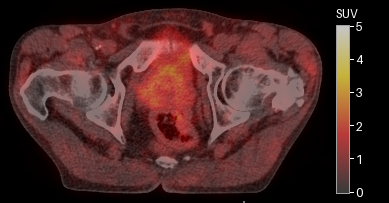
PET/CT with FDG, axial view; PET fused with CT.
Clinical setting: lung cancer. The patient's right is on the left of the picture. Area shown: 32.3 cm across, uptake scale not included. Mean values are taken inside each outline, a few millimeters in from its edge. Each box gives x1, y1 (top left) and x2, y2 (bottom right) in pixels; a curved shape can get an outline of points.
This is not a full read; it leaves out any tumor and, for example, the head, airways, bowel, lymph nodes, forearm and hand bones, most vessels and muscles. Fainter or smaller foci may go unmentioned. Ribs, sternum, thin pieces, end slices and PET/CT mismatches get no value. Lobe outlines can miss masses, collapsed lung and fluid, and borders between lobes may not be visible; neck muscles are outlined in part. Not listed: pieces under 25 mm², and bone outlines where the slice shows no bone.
Pelvic level.
Urinary bladder x1=150 y1=58 x2=190 y2=79: peak SUV 2.8 in this picture. Left femoral artery: x1=230 y1=34 x2=238 y2=44. Right femoral artery: x1=93 y1=39 x2=101 y2=49. Left external iliac or femoral vein x1=213 y1=34 x2=230 y2=52: SUVmean about 0.9. Right femoral vein at x1=102 y1=39 x2=115 y2=53. Left gluteus maximus, x1=181 y1=116 x2=295 y2=183, SUVmean about 0.7. Right gluteus maximus, x1=39 y1=121 x2=147 y2=183, SUVmean about 0.6. Left iliopsoas, x1=236 y1=33 x2=269 y2=61, SUVmean about 1.0. The right iliopsoas is at x1=65 y1=39 x2=92 y2=63, SUVmean about 0.8. The left hip bone around the acetabulum is at outline 193,44 224,65 226,75 216,85 216,96 222,102 226,99 249,111 246,120 219,133 212,141 214,121 207,92 208,79 191,63 185,50, SUVmean about 0.7. The left pubic body is at x1=173 y1=42 x2=180 y2=50. Right acetabulum, ischium and pubic bone, outline 142,41 166,41 167,47 146,69 136,72 127,66 121,70 120,80 124,87 120,111 121,141 91,121 87,111 114,95 116,90 111,73, SUVmean about 0.7. Coccyx or lowest sacrum: x1=156 y1=156 x2=176 y2=167. Left femur x1=222 y1=65 x2=303 y2=111: SUVmean about 0.4. Right femur x1=20 y1=68 x2=106 y2=119: SUVmean about 0.4.